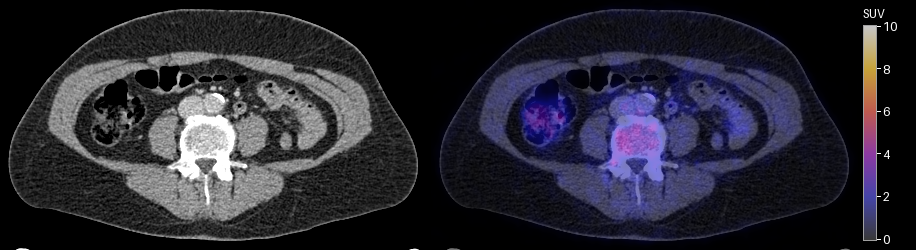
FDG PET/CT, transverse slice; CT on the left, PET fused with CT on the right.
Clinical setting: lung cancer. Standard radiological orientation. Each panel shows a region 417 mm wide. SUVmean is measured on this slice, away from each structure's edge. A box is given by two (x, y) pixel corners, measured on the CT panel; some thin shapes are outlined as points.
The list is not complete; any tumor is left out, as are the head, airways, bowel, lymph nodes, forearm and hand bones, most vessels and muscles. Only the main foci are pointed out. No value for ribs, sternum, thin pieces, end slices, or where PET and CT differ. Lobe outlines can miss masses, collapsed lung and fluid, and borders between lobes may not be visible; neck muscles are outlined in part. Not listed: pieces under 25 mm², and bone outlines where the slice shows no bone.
Abdominal level.
Aorta (205, 94)-(223, 111): SUVmean 1.7. Inferior vena cava (178, 95)-(203, 116): SUVmean 1.9. The left deep back muscles are at (213, 169)-(278, 218), SUVmean 0.9. Right deep back muscles, (130, 172)-(203, 216), SUVmean 0.9. Left psoas, (238, 115)-(266, 154), SUVmean 1.1. Right psoas, (150, 115)-(177, 156), SUVmean 1.1. Vertebrae (parts of two levels), (168, 115)-(246, 179) and (192, 172)-(198, 177) and (205, 186)-(207, 201), SUVmean 3.0.